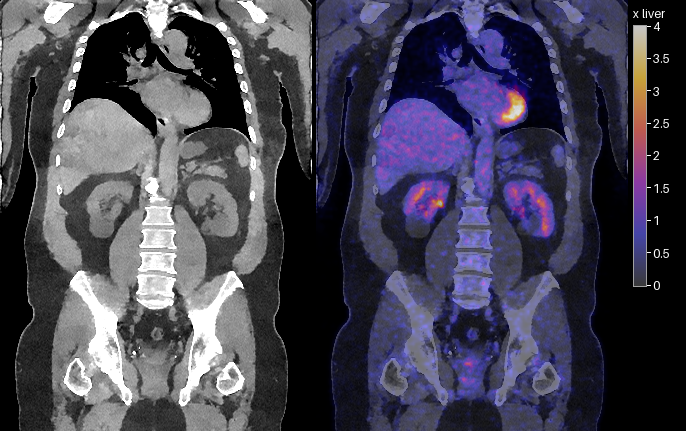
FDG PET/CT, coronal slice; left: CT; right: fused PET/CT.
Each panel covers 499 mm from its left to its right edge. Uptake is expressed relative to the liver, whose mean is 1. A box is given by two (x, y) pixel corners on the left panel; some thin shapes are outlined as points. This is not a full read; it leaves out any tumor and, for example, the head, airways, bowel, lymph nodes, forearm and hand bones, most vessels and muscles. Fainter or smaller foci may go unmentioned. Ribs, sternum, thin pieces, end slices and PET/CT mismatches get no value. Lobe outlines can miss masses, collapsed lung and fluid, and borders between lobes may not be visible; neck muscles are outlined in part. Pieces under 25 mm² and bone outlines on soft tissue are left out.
The plane lies in the middle of the trunk.
[{"structure": "left adrenal gland", "location": "(182, 170)-(190, 179)"}, {"structure": "right adrenal gland", "location": "(130, 166)-(140, 175)"}, {"structure": "left kidney", "location": "(187, 179)-(237, 235)", "uptake": "mean uptake 1.3 times the liver's"}, {"structure": "right kidney", "location": "(87, 180)-(132, 236)", "uptake": "mean uptake 1.0 times the liver's"}, {"structure": "liver", "location": "(60, 97)-(153, 194)", "uptake": "mean uptake on this slice 1.0 times the whole liver's mean"}, {"structure": "left lower lobe", "location": "outline (213, 107) (225, 107) (244, 114) (249, 138) (243, 131) (234, 126) (218, 124) (203, 126) (186, 133) (185, 129) (192, 129) (209, 121)", "uptake": "mean uptake 0.1 times the liver's"}, {"structure": "right lower lobe", "location": "outline (101, 90) (137, 92) (142, 104) (153, 114) (156, 126) (154, 133) (129, 113) (118, 101) (111, 98) (91, 95) (77, 101) (70, 109) (71, 101) (75, 95) (82, 94) (85, 91)", "uptake": "mean uptake 0.3 times the liver's"}, {"structure": "right middle lobe", "location": "(74, 74)-(132, 95)", "uptake": "mean uptake 0.2 times the liver's"}, {"structure": "left upper lobe", "location": "(169, 15)-(244, 113)", "uptake": "mean uptake 0.3 times the liver's"}, {"structure": "right upper lobe", "location": "(79, 12)-(148, 75)", "uptake": "mean uptake 0.2 times the liver's"}, {"structure": "pancreas", "location": "(196, 162)-(226, 176) and (186, 161)-(195, 165)", "uptake": "mean uptake 0.5 times the liver's"}, {"structure": "spleen", "location": "(235, 144)-(248, 165)", "uptake": "mean uptake 0.6 times the liver's"}, {"structure": "stomach", "location": "(180, 140)-(206, 158)", "uptake": "mean uptake 0.6 times the liver's"}, {"structure": "myocardium", "location": "(178, 91)-(210, 125)", "uptake": "mean uptake 2.7 times the liver's"}, {"structure": "left atrium", "location": "(141, 77)-(187, 115)", "uptake": "mean uptake 0.9 times the liver's"}, {"structure": "left ventricle", "location": "(180, 100)-(201, 116)", "uptake": "mean uptake 1.5 times the liver's"}, {"structure": "aorta", "location": "(159, 131)-(177, 194) and (166, 29)-(186, 53)", "uptake": "mean uptake 0.9 times the liver's"}, {"structure": "inferior vena cava", "location": "(138, 150)-(148, 165) and (149, 139)-(153, 146)"}, {"structure": "portal and splenic vein", "location": "(186, 164)-(195, 169)"}, {"structure": "pulmonary artery", "location": "(174, 56)-(191, 66) and (129, 70)-(148, 78)", "uptake": "mean uptake 0.9 times the liver's"}, {"structure": "left gluteus maximus", "location": "(232, 407)-(243, 430)", "uptake": "mean uptake 0.3 times the liver's"}, {"structure": "right gluteus maximus", "location": "(58, 416)-(70, 430)", "uptake": "mean uptake 0.2 times the liver's"}, {"structure": "left gluteus medius", "location": "(225, 289)-(251, 363)", "uptake": "mean uptake 0.3 times the liver's"}, {"structure": "right gluteus medius", "location": "(54, 292)-(81, 366)", "uptake": "mean uptake 0.3 times the liver's"}, {"structure": "left gluteus minimus", "location": "(216, 309)-(232, 359)", "uptake": "mean uptake 0.3 times the liver's"}, {"structure": "right gluteus minimus", "location": "(73, 304)-(95, 358)", "uptake": "mean uptake 0.3 times the liver's"}, {"structure": "left iliopsoas", "location": "(174, 207)-(222, 308)", "uptake": "mean uptake 0.2 times the liver's"}, {"structure": "right iliopsoas", "location": "(88, 210)-(142, 310)", "uptake": "mean uptake 0.2 times the liver's"}, {"structure": "left ilium, acetabulum and ischium", "location": "outline (229, 271) (235, 272) (237, 278) (242, 282) (242, 288) (239, 286) (225, 297) (215, 316) (213, 333) (219, 341) (221, 353) (210, 357) (209, 369) (199, 376) (196, 385) (189, 392) (189, 399) (186, 403) (180, 405) (180, 390) (187, 383) (189, 356) (194, 338) (191, 316) (194, 311) (207, 308) (219, 293)", "uptake": "mean uptake 0.3 times the liver's"}, {"structure": "right ilium, acetabulum and ischium", "location": "outline (79, 270) (83, 271) (97, 300) (107, 311) (113, 312) (116, 317) (115, 335) (118, 350) (120, 351) (121, 380) (123, 385) (130, 391) (128, 405) (121, 398) (119, 386) (106, 371) (101, 369) (103, 360) (101, 354) (93, 353) (89, 349) (89, 342) (95, 334) (93, 312) (77, 291) (71, 289) (69, 285) (70, 280)", "uptake": "mean uptake 0.3 times the liver's"}, {"structure": "sacrum", "location": "(138, 299)-(172, 308)", "uptake": "mean uptake 0.5 times the liver's"}, {"structure": "left femur", "location": "(203, 350)-(243, 394)", "uptake": "mean uptake 0.2 times the liver's"}, {"structure": "right femur", "location": "(63, 347)-(107, 394)", "uptake": "mean uptake 0.1 times the liver's"}, {"structure": "left scapula", "location": "(238, 0)-(265, 23)", "uptake": "mean uptake 0.3 times the liver's"}, {"structure": "right scapula", "location": "(44, 0)-(73, 23)", "uptake": "mean uptake 0.4 times the liver's"}, {"structure": "vertebrae (parts of 8 levels)", "location": "(147, 0)-(162, 4) and (146, 2)-(167, 19) and (149, 20)-(165, 33) and (146, 184)-(163, 200) and (142, 206)-(173, 223) and (140, 229)-(174, 248) and (138, 251)-(174, 271) and (136, 275)-(174, 295)", "uptake": "mean uptake 0.6 times the liver's"}, {"structure": "right ribs", "location": "(110, 9)-(128, 20) and (138, 11)-(146, 15) and (89, 21)-(97, 28) and (80, 36)-(86, 41) and (76, 47)-(83, 55) and (73, 62)-(79, 71) and (68, 80)-(75, 90) and (63, 100)-(69, 111) and (57, 124)-(64, 138) and (56, 155)-(59, 165) and (57, 186)-(61, 194)"}, {"structure": "left ribs", "location": "outline (182, 4) (187, 9) (192, 11) (196, 10) (197, 12) (199, 12) (201, 18) (199, 19) (196, 16) (187, 14) (179, 9) (172, 9) (174, 7) (179, 9) and (166, 10)-(170, 13) and (216, 22)-(226, 30) and (227, 37)-(234, 44) and (232, 50)-(238, 56) and (235, 64)-(241, 73) and (241, 82)-(246, 91) and (244, 101)-(250, 113) and (249, 127)-(255, 141) and (251, 157)-(254, 169) and (249, 191)-(253, 200)"}]
Increased uptake in or close to the left kidney lies at (213, 187)-(217, 193), (221, 199)-(228, 206) and (226, 217)-(231, 230); brightest of these: peak uptake 2.9 times the liver's mean. Increased uptake in or close to the right kidney lies at (97, 187)-(108, 201), (109, 211)-(110, 215) and (115, 199)-(126, 206); brightest of these: peak over 4 x liver, where the scale ends.